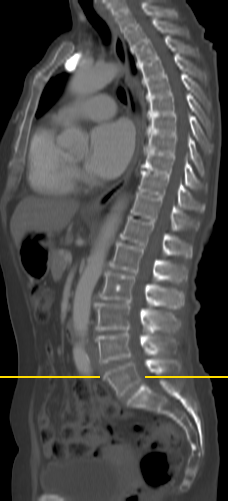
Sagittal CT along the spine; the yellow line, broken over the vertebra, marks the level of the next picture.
The slice is at L5.
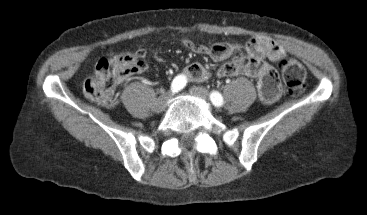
Axial CT, soft-tissue window.
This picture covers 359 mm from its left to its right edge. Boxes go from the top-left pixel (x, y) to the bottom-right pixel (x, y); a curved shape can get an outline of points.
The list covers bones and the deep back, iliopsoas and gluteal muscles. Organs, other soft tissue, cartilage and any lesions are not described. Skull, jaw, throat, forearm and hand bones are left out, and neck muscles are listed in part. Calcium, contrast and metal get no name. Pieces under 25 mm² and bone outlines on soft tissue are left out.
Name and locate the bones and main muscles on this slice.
On this slice:
L5: (159, 95) to (224, 131) and (198, 140) to (210, 152) and (167, 144) to (178, 155)
Left iliac bone: outline (324, 76) (331, 80) (331, 94) (326, 99) (288, 112) (268, 129) (258, 143) (255, 160) (247, 171) (239, 160) (244, 130) (269, 121) (287, 107) (304, 100) (318, 88)
Right iliac bone: outline (51, 73) (57, 73) (64, 92) (74, 103) (107, 126) (134, 136) (135, 151) (143, 164) (140, 180) (125, 168) (118, 144) (98, 123) (69, 103) (45, 94) (42, 84) (45, 76)
Sacrum: (138, 135) to (155, 152) and (222, 129) to (238, 145)
Left paraspinal muscles: (199, 156) to (238, 185)
Right paraspinal muscles: (147, 158) to (187, 186)
Left gluteus medius: outline (312, 103) (320, 104) (320, 109) (311, 122) (283, 142) (261, 152) (262, 140) (276, 124)
Right gluteus medius: outline (51, 101) (58, 101) (80, 113) (109, 136) (120, 152) (120, 159) (71, 134) (54, 117)
Left psoas muscle: (224, 78) to (254, 109)
Left iliacus muscle: (251, 103) to (287, 122)
Right psoas muscle: (122, 83) to (157, 115)
Right iliacus muscle: (78, 101) to (123, 126)